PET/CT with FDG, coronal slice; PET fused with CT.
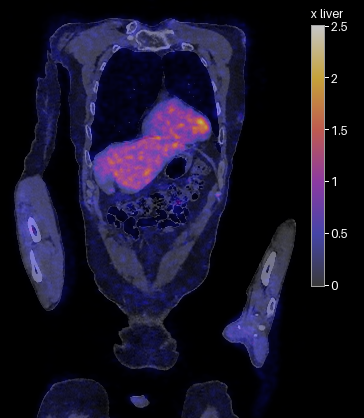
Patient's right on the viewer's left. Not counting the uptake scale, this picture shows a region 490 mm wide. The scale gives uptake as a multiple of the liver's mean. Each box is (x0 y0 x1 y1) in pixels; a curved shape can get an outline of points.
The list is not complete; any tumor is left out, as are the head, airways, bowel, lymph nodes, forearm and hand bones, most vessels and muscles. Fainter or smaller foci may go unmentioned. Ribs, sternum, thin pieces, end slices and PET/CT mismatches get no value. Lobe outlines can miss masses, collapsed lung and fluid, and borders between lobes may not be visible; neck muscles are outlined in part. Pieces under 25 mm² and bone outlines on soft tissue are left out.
The plane lies in the front part of the trunk.
Liver (93 138 185 193): mean uptake on this slice 1.0 times the whole liver's mean. The right lower lobe is at (90 150 96 157). Right middle lobe, (90 98 154 150), mean uptake 0.1 times the liver's. The left upper lobe is at (163 51 217 133) and (217 144 219 149), mean uptake 0.1 times the liver's. Right upper lobe (95 48 161 108): mean uptake 0.1 times the liver's. The stomach is at (164 151 192 178), mean uptake 0.2 times the liver's. The myocardium is at (188 114 210 140), peak uptake 2.2 times the liver's mean. Right ventricle, (145 96 196 143), mean uptake 0.9 times the liver's. Right clavicle: (126 21 136 32). Sternum: (135 30 168 50). Right ribs at (112 45 118 52) and (100 63 105 69) and (93 81 97 92) and (90 103 94 113) and (86 125 91 137) and (84 150 89 162). Left ribs at (182 44 193 49) and (201 58 205 65) and (211 81 215 90) and (216 103 219 113) and (219 128 223 143).